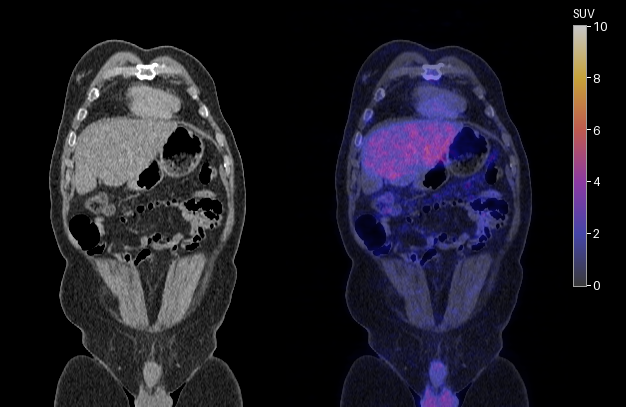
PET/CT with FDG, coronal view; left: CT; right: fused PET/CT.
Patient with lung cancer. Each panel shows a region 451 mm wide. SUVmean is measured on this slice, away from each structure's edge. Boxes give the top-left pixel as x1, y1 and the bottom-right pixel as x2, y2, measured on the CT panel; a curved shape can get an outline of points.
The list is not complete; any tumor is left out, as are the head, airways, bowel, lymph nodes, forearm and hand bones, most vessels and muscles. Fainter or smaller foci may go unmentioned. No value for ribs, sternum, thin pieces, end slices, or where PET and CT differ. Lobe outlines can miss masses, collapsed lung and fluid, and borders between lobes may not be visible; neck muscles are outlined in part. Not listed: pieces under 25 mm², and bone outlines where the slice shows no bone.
The plane lies in the front part of the trunk.
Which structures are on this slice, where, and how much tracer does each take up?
Liver, x1=73 y1=118 x2=176 y2=194, SUVmean 2.9. Stomach x1=126 y1=128 x2=203 y2=190: SUVmean 0.8; within 1 cm of its outline or inside it: peak SUV 4.6 in this picture. The myocardium is at x1=168 y1=96 x2=180 y2=112. Right ventricle, x1=128 y1=84 x2=172 y2=119, SUVmean 1.8, below the liver. Sternum: x1=135 y1=64 x2=155 y2=80. Right ribs at x1=88 y1=90 x2=97 y2=98 and x1=78 y1=109 x2=85 y2=119 and x1=68 y1=133 x2=75 y2=143. The left rib is at x1=206 y1=111 x2=207 y2=115.